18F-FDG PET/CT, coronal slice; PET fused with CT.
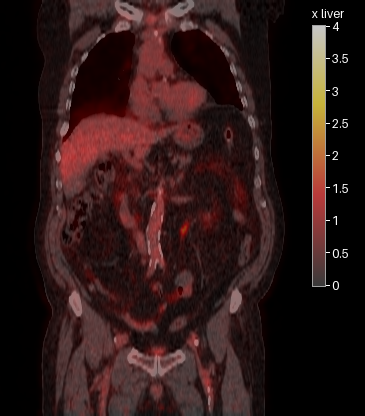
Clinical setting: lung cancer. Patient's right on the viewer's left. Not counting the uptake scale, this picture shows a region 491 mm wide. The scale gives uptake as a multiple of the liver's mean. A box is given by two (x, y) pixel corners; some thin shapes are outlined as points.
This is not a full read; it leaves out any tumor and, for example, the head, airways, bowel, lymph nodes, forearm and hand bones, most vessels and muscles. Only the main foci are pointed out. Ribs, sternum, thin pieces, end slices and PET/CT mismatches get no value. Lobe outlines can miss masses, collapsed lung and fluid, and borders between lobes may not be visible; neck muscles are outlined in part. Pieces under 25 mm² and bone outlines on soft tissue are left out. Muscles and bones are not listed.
The plane lies in the middle of the trunk.
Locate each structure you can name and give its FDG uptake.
[{"structure": "left adrenal gland", "location": "(177, 172)-(183, 184)"}, {"structure": "urinary bladder", "location": "(152, 347)-(163, 356)"}, {"structure": "left kidney", "location": "(208, 213)-(209, 218)"}, {"structure": "liver", "location": "(60, 116)-(179, 199)", "uptake": "mean uptake on this slice 1.0 times the whole liver's mean"}, {"structure": "right lower lobe", "location": "outline (89, 106) (102, 106) (102, 112) (91, 112) (90, 113) (90, 115) (84, 115) (83, 116) (83, 118) (80, 118) (79, 119) (79, 121) (77, 121) (76, 122) (76, 124) (74, 124) (73, 125) (72, 130) (70, 130) (69, 131) (69, 133) (67, 133) (66, 134) (66, 137) (66, 134) (67, 133) (67, 131) (69, 130) (69, 128) (70, 127) (70, 116) (75, 116) (76, 115) (76, 113) (83, 113) (84, 112) (84, 109) (88, 109) (89, 108)"}, {"structure": "right middle lobe", "location": "(70, 81)-(128, 115)", "uptake": "mean uptake 0.3 times the liver's"}, {"structure": "left upper lobe", "location": "(171, 31)-(242, 108)", "uptake": "mean uptake 0.2 times the liver's"}, {"structure": "right upper lobe", "location": "(75, 31)-(133, 87)", "uptake": "mean uptake 0.2 times the liver's"}, {"structure": "pancreas", "location": "(177, 156)-(192, 168)"}, {"structure": "stomach", "location": "(173, 122)-(203, 149)", "uptake": "mean uptake 0.6 times the liver's"}, {"structure": "myocardium", "location": "outline (177, 81) (196, 81) (206, 91) (206, 99) (199, 112) (193, 115) (192, 118) (187, 118) (186, 121) (170, 121) (169, 118) (166, 118) (165, 113) (170, 113) (171, 116) (183, 116) (184, 113) (190, 113) (193, 106) (199, 102) (200, 94) (194, 87) (174, 87)", "uptake": "mean uptake 0.5 times the liver's"}, {"structure": "left atrium", "location": "(161, 97)-(168, 108)"}, {"structure": "right atrium", "location": "(128, 84)-(156, 121)", "uptake": "mean uptake 0.7 times the liver's"}, {"structure": "left ventricle", "location": "(162, 88)-(199, 115)", "uptake": "mean uptake 0.8 times the liver's"}, {"structure": "aorta", "location": "(146, 194)-(163, 259) and (138, 38)-(162, 77) and (152, 81)-(166, 93)", "uptake": "mean uptake 0.8 times the liver's"}, {"structure": "left external iliac or femoral artery", "location": "(193, 335)-(198, 346)"}, {"structure": "left common iliac artery", "location": "(158, 260)-(163, 268)"}, {"structure": "right common iliac artery", "location": "(147, 260)-(156, 274)"}, {"structure": "right external iliac or femoral artery", "location": "(114, 335)-(119, 340)"}, {"structure": "left external iliac or femoral vein", "location": "outline (188, 338) (192, 338) (192, 340) (193, 341) (193, 343) (194, 344) (195, 344) (195, 349) (196, 350) (196, 356) (197, 357) (198, 357) (198, 359) (199, 360) (199, 362) (200, 363) (200, 365) (197, 365) (197, 363) (196, 362) (196, 353) (195, 352) (193, 352) (193, 350) (192, 349) (191, 349) (191, 347) (190, 346) (189, 346) (189, 344) (188, 343)"}, {"structure": "right external iliac or femoral vein", "location": "(116, 335)-(126, 349)"}, {"structure": "inferior vena cava", "location": "(136, 231)-(146, 255) and (139, 122)-(145, 127)"}, {"structure": "portal and splenic vein", "location": "(122, 150)-(142, 168) and (171, 156)-(176, 165)"}, {"structure": "pulmonary artery", "location": "(158, 63)-(172, 74)", "uptake": "mean uptake 0.7 times the liver's"}]